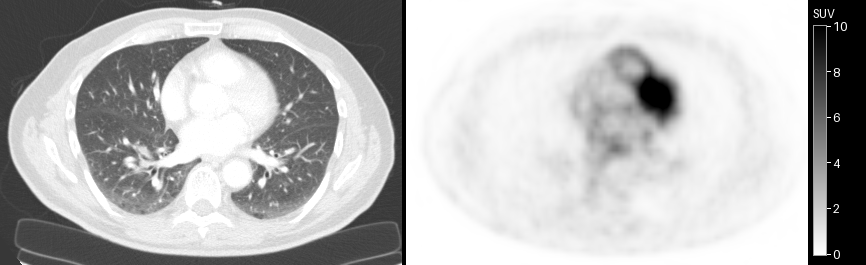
FDG PET/CT, axial view (lung window); CT on the left, PET in inverted gray scale on the right.
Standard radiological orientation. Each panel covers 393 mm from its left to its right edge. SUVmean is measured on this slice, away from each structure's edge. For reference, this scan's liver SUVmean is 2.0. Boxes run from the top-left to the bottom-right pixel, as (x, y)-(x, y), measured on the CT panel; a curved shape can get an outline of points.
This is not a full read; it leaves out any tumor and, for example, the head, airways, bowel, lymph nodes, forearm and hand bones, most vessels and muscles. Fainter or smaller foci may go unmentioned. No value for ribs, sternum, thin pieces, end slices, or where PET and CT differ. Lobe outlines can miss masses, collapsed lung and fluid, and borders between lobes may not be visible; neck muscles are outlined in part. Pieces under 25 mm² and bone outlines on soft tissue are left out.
The slice passes through the chest.
| Structure | Location | Uptake |
|---|---|---|
| left lower lobe | (231, 125)-(336, 218) | SUVmean about 0.6, well below the liver |
| right lower lobe | (76, 112)-(199, 214) | SUVmean about 0.7, well below the liver |
| right middle lobe | (76, 38)-(209, 132) | SUVmean about 0.4, well below the liver |
| left upper lobe | (222, 38)-(338, 141) | SUVmean about 0.4, well below the liver |
| myocardium | (227, 73)-(275, 123) | over SUV 10, where the scale ends |
| left atrium | (182, 110)-(249, 154) | SUVmean about 3.1, above the liver |
| right atrium | (157, 70)-(186, 120) | SUVmean about 2.1, similar to the liver |
| right ventricle | (191, 50)-(247, 86) | SUVmean about 3.6, above the liver |
| aorta | (188, 84)-(226, 114) and (222, 159)-(250, 186) | SUVmean about 2.1, similar to the liver |
| left deep back muscles | (208, 226)-(253, 243) | SUVmean about 0.9 |
| right deep back muscles | (154, 222)-(196, 240) | SUVmean about 0.9 |
| left scapula | (334, 157)-(360, 189) | - |
| right scapula | outline (45, 138) (53, 142) (61, 164) (75, 177) (75, 181) (69, 178) (48, 154) | - |
| sternum | (186, 23)-(221, 34) | - |
| vertebrae (parts of two levels) | (185, 167)-(219, 206) and (173, 212)-(233, 228) and (199, 227)-(207, 235) | SUVmean about 1.4 |
| right ribs | (102, 35)-(139, 57) and (70, 76)-(81, 94) and (66, 102)-(73, 118) and (70, 132)-(79, 157) and (85, 172)-(119, 215) | - |
| left ribs | (277, 33)-(304, 54) and (327, 72)-(339, 88) and (337, 101)-(346, 117) and (334, 133)-(341, 157) and (290, 175)-(327, 221) | - |